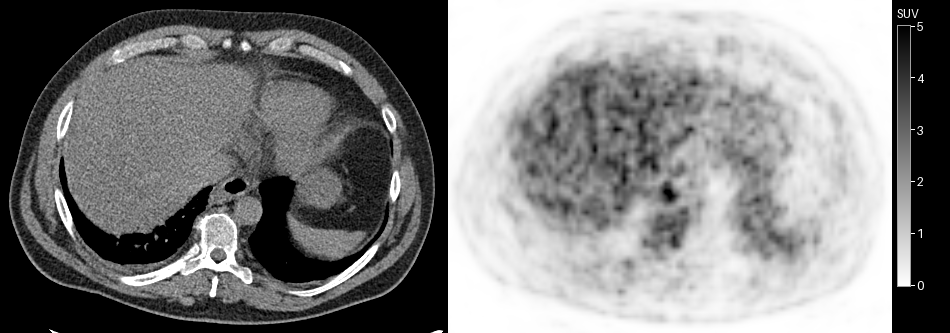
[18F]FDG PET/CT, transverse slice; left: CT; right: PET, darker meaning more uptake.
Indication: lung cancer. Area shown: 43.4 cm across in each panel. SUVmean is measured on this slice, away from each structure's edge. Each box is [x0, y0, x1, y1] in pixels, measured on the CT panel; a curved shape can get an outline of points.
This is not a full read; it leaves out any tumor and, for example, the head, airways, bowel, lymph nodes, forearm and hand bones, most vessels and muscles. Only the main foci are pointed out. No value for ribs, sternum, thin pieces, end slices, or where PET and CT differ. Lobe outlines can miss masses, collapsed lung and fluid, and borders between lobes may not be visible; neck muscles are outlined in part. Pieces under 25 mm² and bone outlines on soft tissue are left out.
Level of the lung bases and upper abdomen.
| Structure | Location | Uptake |
|---|---|---|
| liver | [65, 56, 251, 234] | SUVmean 2.8 |
| left lower lobe | outline 277,180 293,181 285,226 291,245 305,257 338,261 359,252 373,240 370,245 350,265 324,279 285,282 275,277 252,252 249,238 262,220 260,186 and [376, 216, 385, 237] | SUVmean 0.6 |
| right lower lobe | outline 62,161 65,185 76,208 93,227 115,239 114,249 125,235 133,234 152,235 155,244 159,239 156,229 163,226 166,230 169,225 166,222 171,217 175,219 187,204 191,210 203,209 192,218 190,230 180,245 165,257 143,262 118,262 105,258 102,254 107,251 106,247 99,253 77,228 60,179 and [192, 187, 211, 205] | SUVmean 0.9 |
| spleen | [291, 220, 364, 257] | SUVmean 2.7 |
| stomach | [299, 169, 341, 208] | SUVmean 1.8 |
| myocardium | [266, 121, 324, 172] | SUVmean 2.3 |
| right ventricle | [245, 81, 331, 134] | SUVmean 1.9 |
| aorta | [234, 196, 262, 225] | SUVmean 1.8 |
| inferior vena cava | [199, 153, 231, 185] | SUVmean 2.2 |
| left deep back muscles | [220, 275, 273, 303] | SUVmean 0.7 |
| right deep back muscles | [158, 270, 210, 297] | SUVmean 1.0 |
| vertebrae (parts of two levels) | [182, 213, 251, 283] and [211, 277, 218, 296] | SUVmean 2.7 |
| right ribs | [57, 103, 71, 140] and outline 57,190 64,198 65,205 70,213 71,231 74,239 58,211 57,201 55,200 and outline 196,245 199,250 170,276 142,285 134,285 122,279 164,269 | - |
| left ribs | [383, 109, 395, 132] and [391, 172, 399, 202] and outline 376,246 370,259 342,282 311,296 289,292 316,289 330,283 | - |
A focus of increased uptake lies in the lower chest or upper abdomen, near the midline, at [215, 187, 227, 200]; peak above SUV 5, the top of the scale.